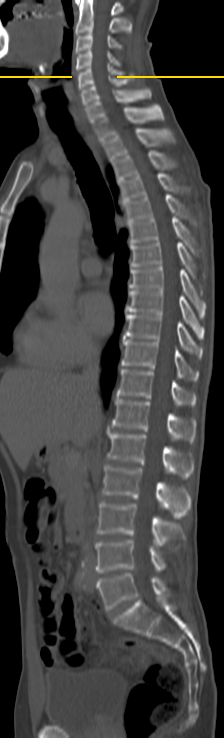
The yellow line on this side view shows where the following axial slice lies.
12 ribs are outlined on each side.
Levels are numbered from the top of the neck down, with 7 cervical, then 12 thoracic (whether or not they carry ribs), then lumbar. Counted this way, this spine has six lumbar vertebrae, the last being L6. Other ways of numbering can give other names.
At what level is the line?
The line crosses the C5 vertebral body.
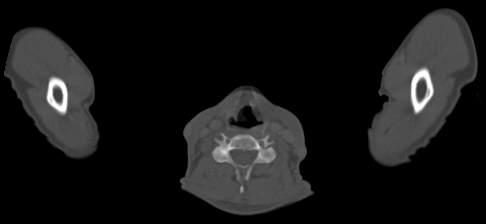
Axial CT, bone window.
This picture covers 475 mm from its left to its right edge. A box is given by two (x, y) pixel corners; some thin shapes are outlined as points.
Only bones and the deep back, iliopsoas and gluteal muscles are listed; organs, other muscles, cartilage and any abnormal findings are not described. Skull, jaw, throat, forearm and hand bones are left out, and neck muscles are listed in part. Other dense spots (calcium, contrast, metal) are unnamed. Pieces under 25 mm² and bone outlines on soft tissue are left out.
| Structure | Location |
|---|---|
| C5 | outline (220, 134) (229, 138) (250, 135) (255, 140) (268, 135) (267, 140) (273, 142) (267, 147) (262, 140) (257, 143) (264, 157) (269, 154) (274, 154) (274, 157) (270, 162) (254, 162) (258, 154) (256, 148) (232, 148) (228, 154) (239, 169) (238, 180) (233, 163) (227, 160) (218, 162) (212, 156) (220, 145) (215, 138) (223, 139) and (244, 166)-(251, 179) |
| part of C6 | (266, 148)-(274, 153) |
| left humerus | (410, 65)-(433, 113) |
| right humerus | (46, 75)-(67, 114) |